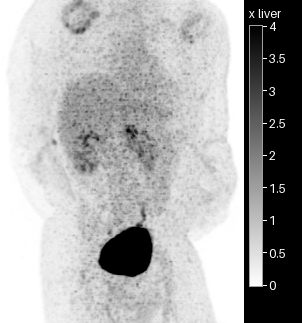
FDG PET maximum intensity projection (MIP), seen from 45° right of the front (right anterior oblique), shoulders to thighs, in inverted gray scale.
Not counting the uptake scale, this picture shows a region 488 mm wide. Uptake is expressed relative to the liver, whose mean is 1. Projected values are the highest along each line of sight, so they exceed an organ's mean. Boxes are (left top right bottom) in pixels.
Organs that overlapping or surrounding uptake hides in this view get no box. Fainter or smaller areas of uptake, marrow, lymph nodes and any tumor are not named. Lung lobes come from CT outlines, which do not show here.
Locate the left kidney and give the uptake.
At (116 117 167 179); peak over 4 x liver, where the scale ends.
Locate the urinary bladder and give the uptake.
At (96 225 155 277); peak over 4 x liver, where the scale ends.
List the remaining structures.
Liver: (56 72 170 165); projected value about 1.6 x the liver's mean
Right kidney: (67 124 107 178); peak uptake 3.7 times the liver's mean
An area of increased uptake lies over the right humerus, covering (63 18 92 35); peak uptake 3.2 times the liver's mean. Focal uptake at the level of the lower neck, 17 cm right of the midline, at (69 0 91 11): peak uptake 2.2 times the liver's mean.
There is also increased uptake at (134 206 147 226) and (100 244 103 248) on this projection (highest among them: peak uptake 3.6 times the liver's mean).